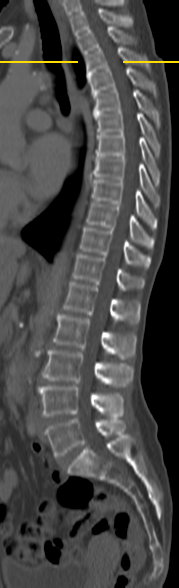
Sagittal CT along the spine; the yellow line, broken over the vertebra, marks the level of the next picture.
The line runs through the body of T3.
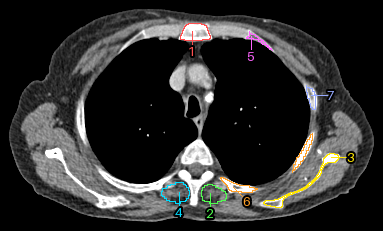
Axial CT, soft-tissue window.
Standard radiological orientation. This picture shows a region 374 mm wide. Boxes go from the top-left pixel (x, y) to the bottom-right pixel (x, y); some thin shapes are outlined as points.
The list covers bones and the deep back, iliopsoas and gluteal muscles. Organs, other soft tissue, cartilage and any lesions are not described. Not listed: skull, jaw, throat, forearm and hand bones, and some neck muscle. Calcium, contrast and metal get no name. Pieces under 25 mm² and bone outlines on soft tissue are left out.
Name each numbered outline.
1: sternum
2: left deep back muscles
3: left scapula
4: right deep back muscles
5: left 2nd rib
6: left 4th rib
7: left 3rd rib
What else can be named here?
T3 vertebra: (180, 139) to (212, 164) and outline (179, 175) (189, 176) (197, 181) (212, 176) (198, 188) (195, 204) (190, 203) (190, 187)
Part of T4: (179, 170) to (189, 175) and (203, 172) to (212, 177)
Right 2nd rib: (119, 36) to (141, 52)
Right 3rd rib: (78, 100) to (86, 143)
Right 4th rib: outline (99, 171) (127, 184) (151, 184) (171, 176) (158, 188) (136, 192) (110, 183)
Right scapula: outline (54, 148) (61, 151) (67, 169) (86, 188) (105, 196) (121, 195) (129, 202) (111, 207) (97, 206) (96, 196) (76, 182) (60, 160) (46, 155) (47, 150)